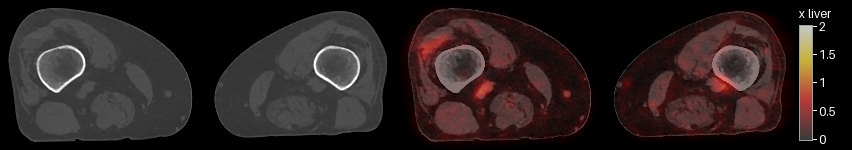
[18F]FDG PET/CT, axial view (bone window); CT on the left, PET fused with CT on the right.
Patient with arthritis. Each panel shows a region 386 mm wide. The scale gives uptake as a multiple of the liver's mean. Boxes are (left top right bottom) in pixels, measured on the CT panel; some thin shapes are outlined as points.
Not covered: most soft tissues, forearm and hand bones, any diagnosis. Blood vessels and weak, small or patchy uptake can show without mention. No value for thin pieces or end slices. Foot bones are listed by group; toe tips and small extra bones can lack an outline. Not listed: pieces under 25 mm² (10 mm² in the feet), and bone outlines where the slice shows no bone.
Thigh level.
Left femur, (313 45 360 90), about 0.1 x liver. Right femur (35 43 85 91): about 0.1 x liver.